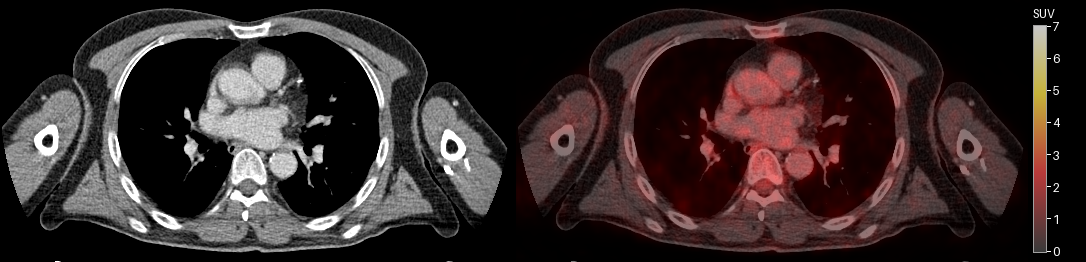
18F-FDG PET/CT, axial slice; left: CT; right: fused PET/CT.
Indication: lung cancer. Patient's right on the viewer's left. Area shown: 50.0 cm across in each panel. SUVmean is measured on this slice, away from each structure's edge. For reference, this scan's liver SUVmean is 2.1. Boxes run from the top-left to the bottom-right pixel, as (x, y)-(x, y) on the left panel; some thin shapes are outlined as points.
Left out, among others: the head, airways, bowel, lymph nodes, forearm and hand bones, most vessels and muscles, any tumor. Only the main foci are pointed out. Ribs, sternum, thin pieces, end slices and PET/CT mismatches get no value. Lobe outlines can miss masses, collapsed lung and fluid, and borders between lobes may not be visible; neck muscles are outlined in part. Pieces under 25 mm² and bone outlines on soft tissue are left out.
The slice passes through the chest.
Left lower lobe (278, 143)-(373, 216): SUVmean 0.6, well below the liver. The right lower lobe is at (132, 145)-(231, 216), SUVmean 0.7, well below the liver. Right middle lobe (118, 76)-(207, 171): SUVmean 0.5, well below the liver. The left upper lobe is at (260, 32)-(377, 158), SUVmean 0.5, well below the liver. Right upper lobe, (124, 39)-(237, 88), SUVmean 0.2, well below the liver. Left atrium (226, 109)-(283, 144): SUVmean 1.6, below the liver. The aorta is at (218, 68)-(256, 101) and (269, 152)-(297, 178), SUVmean 1.6, below the liver. The junction of the right ventricular outflow tract and the main pulmonary artery is at (252, 54)-(285, 87). Left deep back muscles (251, 203)-(290, 235): SUVmean 0.6. The right deep back muscles are at (206, 202)-(242, 235), SUVmean 0.7. Left humerus, (441, 129)-(465, 162), SUVmean 0.5. The right humerus is at (34, 125)-(58, 155), SUVmean 0.5. Left scapula: (345, 226)-(359, 236). The right scapula is at (132, 220)-(145, 231). The sternum is at (231, 24)-(267, 37). The vertebrae (parts of two levels) are at (232, 149)-(265, 184) and (231, 193)-(268, 205) and (243, 211)-(247, 219), SUVmean 2.1. Right ribs at outline (157, 41) (159, 44) (149, 48) (134, 63) (120, 89) (119, 98) (115, 99) (115, 91) (124, 69) (146, 46) and (109, 134)-(120, 167) and (121, 177)-(140, 202) and (212, 203)-(220, 212) and (154, 213)-(180, 228). The left ribs are at outline (352, 51) (367, 63) (376, 77) (384, 100) (382, 107) (378, 105) (377, 94) (368, 74) (352, 55) and (377, 139)-(387, 167) and (354, 180)-(374, 207) and (306, 217)-(336, 228).